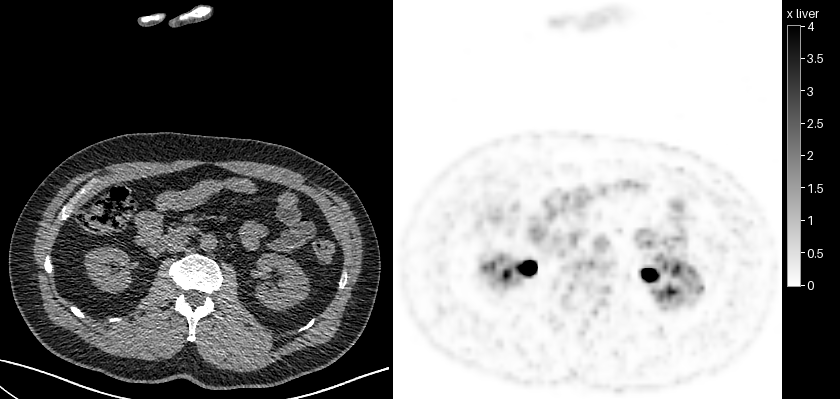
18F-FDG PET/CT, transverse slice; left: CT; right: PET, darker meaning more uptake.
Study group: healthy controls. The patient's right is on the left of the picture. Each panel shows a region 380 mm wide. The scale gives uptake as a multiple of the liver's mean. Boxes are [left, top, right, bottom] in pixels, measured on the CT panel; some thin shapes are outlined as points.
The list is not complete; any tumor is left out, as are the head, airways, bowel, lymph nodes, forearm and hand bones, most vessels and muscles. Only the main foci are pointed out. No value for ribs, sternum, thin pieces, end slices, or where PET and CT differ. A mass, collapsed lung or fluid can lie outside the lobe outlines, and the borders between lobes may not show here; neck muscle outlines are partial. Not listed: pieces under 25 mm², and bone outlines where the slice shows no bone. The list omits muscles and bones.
Abdomen.
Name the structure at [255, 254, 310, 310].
Left kidney, mean uptake 1.4 times the liver's.
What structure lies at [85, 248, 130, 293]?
Right kidney, mean uptake 1.4 times the liver's.
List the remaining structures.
Aorta: [200, 234, 217, 251]; mean uptake 1.1 times the liver's
Inferior vena cava: [168, 239, 187, 251]
Increased uptake in or close to the left kidney lies at [247, 268, 266, 282], [266, 285, 285, 299] and [278, 263, 288, 275]; highest among them: peak above 4 times the liver's mean, the top of the scale. Increased uptake in or close to the right kidney lies at [90, 262, 101, 270], [108, 268, 119, 282] and [121, 260, 144, 277]; highest among them: peak above 4 times the liver's mean, the top of the scale.